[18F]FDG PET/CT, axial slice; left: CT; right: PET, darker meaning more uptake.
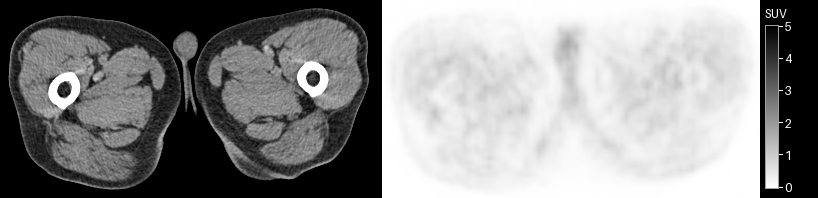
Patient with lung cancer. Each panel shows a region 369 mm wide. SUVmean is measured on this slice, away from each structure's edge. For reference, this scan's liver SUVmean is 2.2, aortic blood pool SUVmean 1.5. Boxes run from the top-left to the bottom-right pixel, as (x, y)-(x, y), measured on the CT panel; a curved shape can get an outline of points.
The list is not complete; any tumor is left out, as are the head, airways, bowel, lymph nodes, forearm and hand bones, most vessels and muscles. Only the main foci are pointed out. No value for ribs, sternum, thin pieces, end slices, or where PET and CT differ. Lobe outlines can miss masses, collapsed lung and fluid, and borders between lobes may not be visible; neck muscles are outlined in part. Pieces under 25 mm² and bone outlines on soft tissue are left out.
Level of the upper thighs, below the pelvic bones.
Anatomy and uptake:
- Left gluteus maximus: (268, 115)-(321, 161); SUVmean 0.4
- Right gluteus maximus: (54, 125)-(127, 174); SUVmean 0.5
- Left femur: (297, 61)-(328, 96); SUVmean 0.5
- Right femur: (48, 72)-(79, 109); SUVmean 0.4